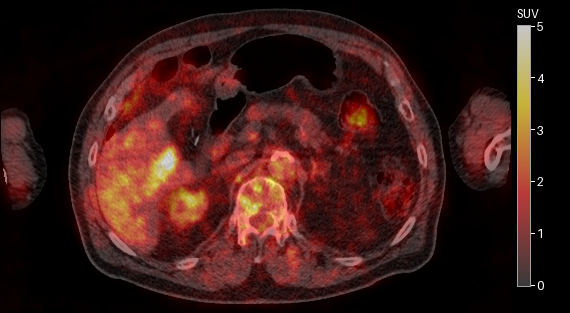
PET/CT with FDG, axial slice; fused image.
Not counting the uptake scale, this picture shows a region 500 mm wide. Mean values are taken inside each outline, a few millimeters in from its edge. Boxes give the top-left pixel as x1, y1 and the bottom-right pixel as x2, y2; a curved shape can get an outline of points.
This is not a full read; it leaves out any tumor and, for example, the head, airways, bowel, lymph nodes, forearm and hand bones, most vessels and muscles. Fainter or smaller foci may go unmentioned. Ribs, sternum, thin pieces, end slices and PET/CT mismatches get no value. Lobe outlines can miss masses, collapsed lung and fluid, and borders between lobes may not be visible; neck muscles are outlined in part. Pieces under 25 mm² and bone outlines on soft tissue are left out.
Abdomen.
| Structure | Location | Uptake |
|---|---|---|
| left adrenal gland | x1=311 y1=156 x2=323 y2=175 | - |
| right adrenal gland | x1=217 y1=165 x2=230 y2=172 | - |
| right kidney | x1=171 y1=191 x2=208 y2=226 | SUVmean 2.8, above the liver |
| liver | x1=97 y1=90 x2=202 y2=252 and x1=206 y1=68 x2=216 y2=76 | SUVmean 2.0 outside the focus |
| pancreas | x1=243 y1=100 x2=328 y2=143 and x1=337 y1=147 x2=345 y2=152 | SUVmean 0.9, below the liver |
| stomach | x1=215 y1=33 x2=340 y2=99 | SUVmean 0.2, well below the liver |
| aorta | x1=268 y1=153 x2=294 y2=178 | SUVmean 2.3, above the liver |
| inferior vena cava | x1=224 y1=150 x2=253 y2=167 | SUVmean 1.3, below the liver |
| portal and splenic vein | x1=237 y1=120 x2=260 y2=143 and x1=308 y1=139 x2=319 y2=150 | SUVmean 1.1, below the liver |
| left deep back muscles | x1=266 y1=244 x2=334 y2=284 | SUVmean 1.0 |
| right deep back muscles | x1=183 y1=242 x2=253 y2=286 | SUVmean 0.9 |
| left humerus | x1=484 y1=130 x2=509 y2=170 | SUVmean 1.0 |
| vertebra | x1=235 y1=177 x2=287 y2=246 | SUVmean 2.5 |
| right ribs | x1=106 y1=101 x2=114 y2=118 and x1=89 y1=142 x2=97 y2=164 and x1=109 y1=231 x2=134 y2=255 and x1=175 y1=257 x2=197 y2=267 | - |
| left ribs | x1=398 y1=100 x2=413 y2=119 and x1=417 y1=144 x2=425 y2=166 and x1=392 y1=216 x2=414 y2=244 and x1=295 y1=230 x2=302 y2=238 and x1=337 y1=257 x2=362 y2=264 | - |
There is a focus of increased uptake over the liver (peak above SUV 5, the top of the scale), at x1=156 y1=151 x2=174 y2=177.